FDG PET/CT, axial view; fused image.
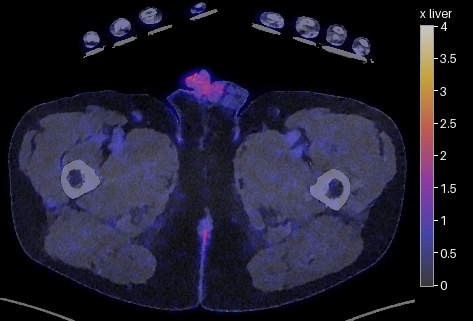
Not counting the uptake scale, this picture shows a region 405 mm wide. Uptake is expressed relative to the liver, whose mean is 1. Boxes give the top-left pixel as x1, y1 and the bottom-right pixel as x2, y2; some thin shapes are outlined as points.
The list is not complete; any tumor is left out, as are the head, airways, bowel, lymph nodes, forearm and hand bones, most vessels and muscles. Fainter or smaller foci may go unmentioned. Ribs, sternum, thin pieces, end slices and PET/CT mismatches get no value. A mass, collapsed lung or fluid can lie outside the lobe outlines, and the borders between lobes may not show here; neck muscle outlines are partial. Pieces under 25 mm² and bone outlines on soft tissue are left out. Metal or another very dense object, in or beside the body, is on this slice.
Upper thighs.
| Structure | Location | Uptake |
|---|---|---|
| left gluteus maximus | x1=253 y1=219 x2=357 y2=288 | mean uptake 0.3 times the liver's |
| right gluteus maximus | x1=52 y1=213 x2=152 y2=280 | mean uptake 0.3 times the liver's |
| left femur | x1=310 y1=168 x2=350 y2=208 | mean uptake 0.3 times the liver's |
| right femur | x1=61 y1=158 x2=100 y2=197 | mean uptake 0.3 times the liver's |